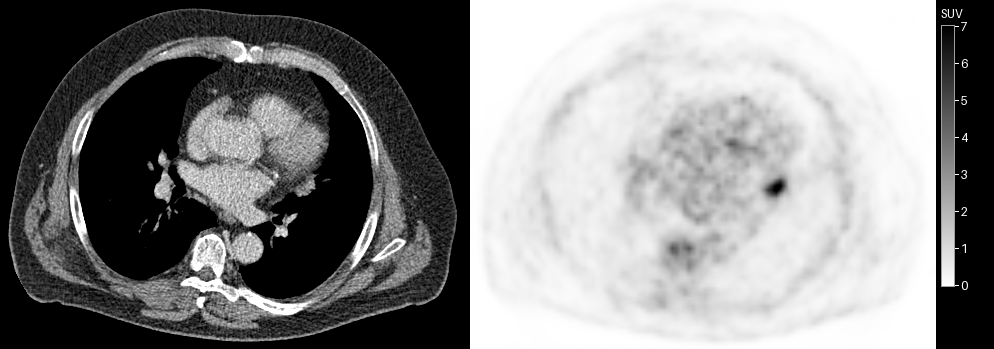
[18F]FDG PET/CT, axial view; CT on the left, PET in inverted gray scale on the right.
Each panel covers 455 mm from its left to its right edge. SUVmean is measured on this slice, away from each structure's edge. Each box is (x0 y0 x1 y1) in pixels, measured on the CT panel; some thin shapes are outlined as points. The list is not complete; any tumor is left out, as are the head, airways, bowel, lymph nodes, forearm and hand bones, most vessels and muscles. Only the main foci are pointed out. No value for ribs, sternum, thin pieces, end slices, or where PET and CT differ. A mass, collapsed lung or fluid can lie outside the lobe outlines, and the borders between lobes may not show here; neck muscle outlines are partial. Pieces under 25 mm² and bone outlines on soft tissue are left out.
Thoracic level.
Anatomy and uptake:
Left lower lobe: (240 206 362 298); SUVmean 0.6
Right lower lobe: (82 188 215 278); SUVmean 0.7
Right middle lobe: (91 59 219 190); SUVmean 0.6
Left upper lobe: (285 74 368 221); SUVmean 0.6
Right upper lobe: (79 128 119 199) and outline 179,59 202,59 169,68 158,81 151,84 132,85 120,90 132,77 160,63
Myocardium: (266 120 328 179); SUVmean 1.8
Left atrium: (200 163 268 209); SUVmean 2.1
Right atrium: (186 105 215 150); SUVmean 1.6
Right ventricle: (237 93 301 136); SUVmean 1.8
Aorta: (205 119 255 158) and (232 233 262 262); SUVmean 2.0
Left deep back muscles: (208 294 253 321); SUVmean 1.2
Right deep back muscles: (146 285 196 312); SUVmean 1.1
Left scapula: (374 239 403 260)
Sternum: (234 47 258 61)
Vertebrae (parts of two levels): (180 234 238 301) and (197 296 204 306); SUVmean 2.9
Right ribs: (72 114 91 155) and (71 191 87 244)
Left ribs: outline 345,85 367,117 375,139 378,164 371,158 362,120 340,93 345,92 and outline 374,214 375,229 372,238 351,269 357,242 369,217 and outline 239,288 269,302 282,305 305,304 291,313 271,312 249,301 239,293
A focus of increased uptake lies in the chest, left of the midline, next to the left upper lobe, at (295 178 315 196); peak above SUV 7, the top of the scale.